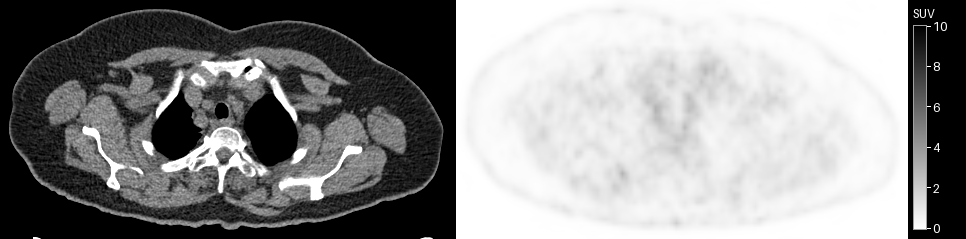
FDG PET/CT, axial slice; left: CT; right: PET, darker meaning more uptake.
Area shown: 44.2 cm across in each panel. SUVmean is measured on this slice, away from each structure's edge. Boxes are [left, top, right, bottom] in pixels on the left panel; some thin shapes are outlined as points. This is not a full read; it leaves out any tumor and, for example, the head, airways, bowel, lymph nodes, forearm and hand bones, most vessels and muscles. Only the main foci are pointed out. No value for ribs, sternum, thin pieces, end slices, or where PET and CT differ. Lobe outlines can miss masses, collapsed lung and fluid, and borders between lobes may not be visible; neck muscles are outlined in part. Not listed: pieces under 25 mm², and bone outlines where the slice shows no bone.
Level of the thoracic inlet.
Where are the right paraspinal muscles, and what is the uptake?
At [183, 168, 216, 191]; mean SUV 0.8.
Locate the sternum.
At [199, 60, 250, 76].
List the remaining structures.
Left clavicle: [243, 69, 258, 79]
Vertebrae (parts of two levels): [210, 127, 240, 148] and [190, 146, 216, 170] and [229, 154, 254, 176] and [218, 163, 234, 191]; mean SUV 1.6
Left ribs: [274, 84, 296, 120] and [239, 143, 265, 173] and [292, 149, 305, 162]
Left scapula: outline 349,145 360,147 360,152 348,155 322,183 321,197 312,199 305,185 282,185 288,178 308,179 327,174 337,165
Right scapula: outline 84,127 98,132 101,148 111,160 121,165 129,163 140,172 121,168 116,172 118,188 109,186 107,182 111,175 110,165 99,151 96,140 84,133
Upper lobe of the left lung: [245, 97, 296, 163]; mean SUV 0.6
Upper lobe of the right lung: [154, 95, 199, 157]; mean SUV 0.8
Right clavicle: [190, 72, 206, 85]
Left paraspinal muscles: [226, 171, 256, 194]; mean SUV 0.7
Right ribs: [157, 77, 182, 117] and outline 205,138 208,139 208,147 188,166 177,170 163,168 165,164 184,158 199,148 and [143, 141, 153, 154]